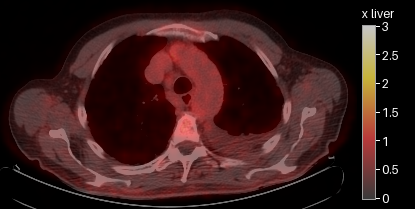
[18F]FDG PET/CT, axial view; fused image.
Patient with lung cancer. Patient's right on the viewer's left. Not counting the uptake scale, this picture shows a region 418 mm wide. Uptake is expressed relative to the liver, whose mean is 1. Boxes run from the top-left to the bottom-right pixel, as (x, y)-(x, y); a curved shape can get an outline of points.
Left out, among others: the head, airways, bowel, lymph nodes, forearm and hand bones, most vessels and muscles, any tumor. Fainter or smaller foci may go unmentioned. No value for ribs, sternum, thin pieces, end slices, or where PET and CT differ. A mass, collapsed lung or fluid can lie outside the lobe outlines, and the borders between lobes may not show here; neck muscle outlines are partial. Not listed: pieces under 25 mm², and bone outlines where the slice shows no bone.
The slice passes through the chest.
[{"structure": "lower lobe of the right lung", "location": "(142, 146)-(164, 161)"}, {"structure": "upper lobe of the left lung", "location": "(200, 37)-(282, 134)", "uptake": "about 0.2 x liver"}, {"structure": "upper lobe of the right lung", "location": "(86, 37)-(174, 163)", "uptake": "about 0.3 x liver"}, {"structure": "aorta", "location": "(179, 50)-(223, 119)", "uptake": "about 0.7 x liver"}, {"structure": "left paraspinal muscles", "location": "(191, 160)-(218, 179)", "uptake": "about 0.4 x liver"}, {"structure": "right paraspinal muscles", "location": "(157, 163)-(181, 181)", "uptake": "about 0.4 x liver"}, {"structure": "left scapula", "location": "outline (306, 107) (314, 108) (315, 111) (302, 122) (301, 137) (285, 160) (288, 166) (294, 168) (288, 172) (278, 169) (262, 170) (248, 178) (251, 170) (277, 163) (291, 148) (300, 134) (301, 115)"}, {"structure": "right scapula", "location": "outline (56, 129) (64, 130) (69, 148) (82, 163) (103, 176) (113, 179) (129, 180) (129, 183) (127, 184) (121, 181) (106, 181) (99, 185) (90, 183) (94, 180) (94, 175) (75, 161) (69, 152) (66, 141) (60, 137) (50, 135) (50, 131)"}, {"structure": "sternum", "location": "(153, 23)-(204, 40)"}, {"structure": "vertebrae (parts of two levels)", "location": "(174, 115)-(198, 143) and (192, 147)-(200, 153) and (156, 149)-(180, 170) and outline (201, 150) (205, 153) (199, 155) (191, 162) (185, 180) (182, 181) (184, 168) (178, 156) (188, 156)", "uptake": "about 1.0 x liver"}, {"structure": "right ribs", "location": "(92, 44)-(112, 76) and (78, 107)-(86, 126) and (88, 141)-(102, 157) and outline (171, 142) (172, 146) (167, 155) (151, 171) (139, 173) (117, 171) (117, 167) (135, 167) (157, 159) (165, 153)"}, {"structure": "left ribs", "location": "(256, 49)-(277, 78) and (283, 102)-(290, 121) and (263, 135)-(278, 152) and outline (199, 139) (205, 144) (207, 149) (221, 158) (240, 160) (242, 163) (221, 165) (218, 159) (202, 148)"}]